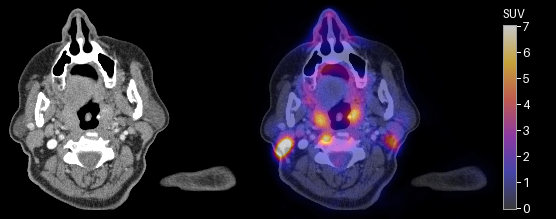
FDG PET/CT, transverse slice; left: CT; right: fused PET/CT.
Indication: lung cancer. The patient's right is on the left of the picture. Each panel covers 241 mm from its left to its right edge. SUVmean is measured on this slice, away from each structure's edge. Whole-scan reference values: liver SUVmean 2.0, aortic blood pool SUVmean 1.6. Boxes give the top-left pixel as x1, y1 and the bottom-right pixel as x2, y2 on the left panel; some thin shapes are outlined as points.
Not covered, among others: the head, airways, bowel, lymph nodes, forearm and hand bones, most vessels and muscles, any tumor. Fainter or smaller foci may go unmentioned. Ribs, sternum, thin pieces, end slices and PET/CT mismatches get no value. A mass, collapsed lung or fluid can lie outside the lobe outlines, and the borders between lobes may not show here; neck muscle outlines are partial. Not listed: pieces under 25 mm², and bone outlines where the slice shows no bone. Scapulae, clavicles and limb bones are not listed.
Level of the upper cervical spine.
| Structure | Location |
|---|---|
| cervical vertebrae (parts of three levels) | x1=86 y1=133 x2=96 y2=135 and x1=65 y1=137 x2=113 y2=167 and x1=65 y1=153 x2=70 y2=161 |
A focus of increased uptake lies at the level of the upper neck, far right of the midline, at x1=22 y1=134 x2=43 y2=160; peak over SUV 7, where the scale ends. A focus of increased uptake lies at the level of the upper neck, right of the midline, next to the spine, at x1=61 y1=106 x2=83 y2=144; peak SUV 6.5 in this picture. Focal uptake at the level of the upper neck, left of the midline, in front of the spine, at x1=91 y1=93 x2=110 y2=126: peak SUV 6.1 in this picture. Focal uptake at the level of the upper neck, far left of the midline, at x1=133 y1=133 x2=147 y2=149: peak SUV 5.2 in this picture. There is a focus of increased uptake at the level of the upper neck, over 4 cm in front of the spine (peak SUV 3.8 in this picture), at x1=67 y1=62 x2=95 y2=74. There is a focus of increased uptake at the level of the upper neck, right of the midline, in front of the spine (peak SUV 3.4 in this picture), at x1=54 y1=94 x2=62 y2=104.